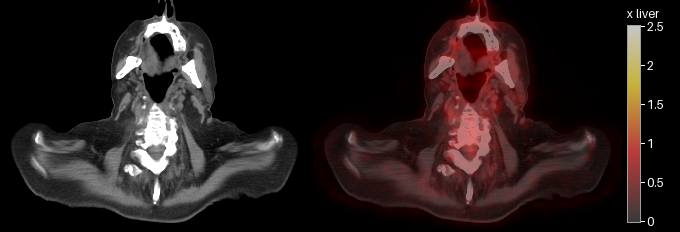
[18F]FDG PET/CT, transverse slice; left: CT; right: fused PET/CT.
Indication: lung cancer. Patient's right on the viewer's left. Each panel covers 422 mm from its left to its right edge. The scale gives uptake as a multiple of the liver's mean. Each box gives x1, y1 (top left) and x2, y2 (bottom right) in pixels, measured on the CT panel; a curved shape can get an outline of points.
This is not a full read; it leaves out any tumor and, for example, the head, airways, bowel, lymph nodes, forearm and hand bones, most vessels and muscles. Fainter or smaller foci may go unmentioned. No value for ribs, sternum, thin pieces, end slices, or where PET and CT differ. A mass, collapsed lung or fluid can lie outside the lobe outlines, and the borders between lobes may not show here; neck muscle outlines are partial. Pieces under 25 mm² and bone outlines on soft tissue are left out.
Level of the middle cervical spine.
Left deep back muscles (part) x1=163 y1=158 x2=182 y2=197: mean uptake 0.3 times the liver's. The right deep back muscles (part) are at x1=131 y1=169 x2=151 y2=197, mean uptake 0.2 times the liver's. The vertebrae (parts of six levels) are at x1=150 y1=104 x2=162 y2=115 and x1=148 y1=116 x2=165 y2=128 and x1=136 y1=127 x2=176 y2=140 and x1=136 y1=136 x2=176 y2=155 and x1=131 y1=151 x2=167 y2=173 and x1=129 y1=165 x2=140 y2=175 and x1=153 y1=183 x2=159 y2=203, mean uptake 0.6 times the liver's. The right rib is at x1=126 y1=166 x2=130 y2=170.